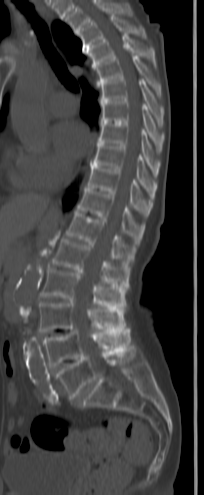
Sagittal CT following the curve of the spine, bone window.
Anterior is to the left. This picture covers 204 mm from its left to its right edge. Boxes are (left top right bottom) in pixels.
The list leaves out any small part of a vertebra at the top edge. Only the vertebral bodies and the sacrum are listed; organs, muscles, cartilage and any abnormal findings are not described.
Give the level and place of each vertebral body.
[{"structure": "T1", "location": "(55 0 71 15) (only partly shown)"}, {"structure": "T2", "location": "(68 10 86 31)"}, {"structure": "T3", "location": "(80 24 101 46)"}, {"structure": "T4", "location": "(89 43 112 64)"}, {"structure": "T5", "location": "(97 60 121 81)"}, {"structure": "T6", "location": "(102 81 126 100)"}, {"structure": "T7", "location": "(102 101 128 120)"}, {"structure": "T8", "location": "(101 124 128 143)"}, {"structure": "T9", "location": "(96 146 125 168)"}, {"structure": "T10", "location": "(89 168 119 192)"}, {"structure": "T11", "location": "(80 191 112 217)"}, {"structure": "T12", "location": "(68 215 101 243)"}, {"structure": "L1", "location": "(55 242 88 269)"}, {"structure": "L2", "location": "(44 270 78 297)"}, {"structure": "L3", "location": "(40 304 72 331)"}, {"structure": "L4", "location": "(44 333 81 364)"}, {"structure": "L5", "location": "(59 358 95 395)"}, {"structure": "sacrum and coccyx", "location": "(82 368 172 486)"}]